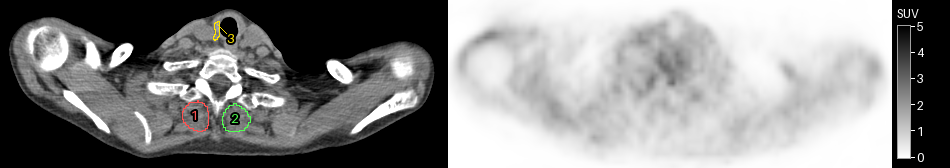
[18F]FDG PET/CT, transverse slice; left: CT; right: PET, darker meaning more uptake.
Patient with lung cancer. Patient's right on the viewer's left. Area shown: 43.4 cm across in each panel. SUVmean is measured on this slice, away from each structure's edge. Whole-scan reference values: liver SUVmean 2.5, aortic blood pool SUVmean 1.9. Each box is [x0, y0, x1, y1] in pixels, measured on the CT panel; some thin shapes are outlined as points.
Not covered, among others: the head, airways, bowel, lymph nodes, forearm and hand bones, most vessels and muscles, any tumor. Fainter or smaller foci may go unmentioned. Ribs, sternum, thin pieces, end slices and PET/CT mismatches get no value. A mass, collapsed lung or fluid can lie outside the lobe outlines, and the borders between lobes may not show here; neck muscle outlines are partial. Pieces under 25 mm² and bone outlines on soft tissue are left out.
Level of the thoracic inlet.
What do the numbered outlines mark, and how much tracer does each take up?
1: right deep back muscles, SUVmean about 0.9
2: left deep back muscles, SUVmean about 1.0
3: right thyroid lobe
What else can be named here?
Left thyroid lobe: [237, 22, 244, 34]
Left clavicle: [327, 60, 358, 82]; SUVmean about 1.3
Right clavicle: [109, 43, 131, 66]; SUVmean about 0.8
Left humerus: [390, 55, 412, 82]; SUVmean about 0.8
Right humerus: [25, 26, 68, 71]; SUVmean about 0.9
Left scapula: outline 408,79 412,83 412,94 407,105 352,132 393,95 393,82 403,83; SUVmean about 0.6
Right scapula: [69, 40, 104, 73] and outline 63,90 75,93 108,130 101,129 86,112 70,102 64,96 and [138, 115, 148, 140]; SUVmean about 1.1
Vertebrae (parts of two levels): [208, 48, 236, 61] and [199, 80, 207, 85] and [180, 85, 199, 101] and [239, 94, 256, 108]
Right ribs: [163, 61, 197, 70] and [148, 83, 185, 93]
Left ribs: [245, 69, 278, 82] and [252, 94, 257, 102] and [259, 94, 284, 105]